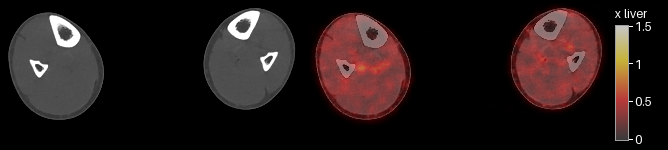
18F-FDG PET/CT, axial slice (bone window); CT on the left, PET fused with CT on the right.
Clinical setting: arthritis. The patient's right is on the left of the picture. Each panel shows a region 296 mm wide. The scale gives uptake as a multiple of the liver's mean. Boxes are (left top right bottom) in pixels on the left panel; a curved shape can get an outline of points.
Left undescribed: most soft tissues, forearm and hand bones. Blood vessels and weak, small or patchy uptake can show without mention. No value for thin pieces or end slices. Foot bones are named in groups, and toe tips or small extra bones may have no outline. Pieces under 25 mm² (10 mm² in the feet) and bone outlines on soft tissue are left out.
Lower legs.
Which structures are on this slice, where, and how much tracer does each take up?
| Structure | Location | Uptake |
|---|---|---|
| left fibula | (260 51 277 72) | - |
| right fibula | (29 59 47 78) | - |
| left tibia | (227 10 260 39) | mean uptake 0.1 times the liver's |
| right tibia | (49 14 81 47) | mean uptake 0.1 times the liver's |